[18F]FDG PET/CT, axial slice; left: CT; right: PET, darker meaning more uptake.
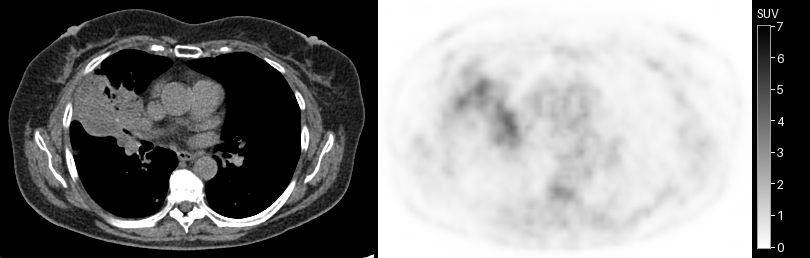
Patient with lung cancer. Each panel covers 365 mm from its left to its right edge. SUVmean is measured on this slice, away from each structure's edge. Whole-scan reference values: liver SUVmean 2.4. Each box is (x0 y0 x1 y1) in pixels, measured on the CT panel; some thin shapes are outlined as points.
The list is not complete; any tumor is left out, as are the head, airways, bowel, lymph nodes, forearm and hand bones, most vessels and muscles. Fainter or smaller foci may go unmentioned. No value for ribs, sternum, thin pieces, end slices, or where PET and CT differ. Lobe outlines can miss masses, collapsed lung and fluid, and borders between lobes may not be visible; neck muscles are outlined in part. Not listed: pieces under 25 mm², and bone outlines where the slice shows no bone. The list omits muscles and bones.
Chest.
Left lower lobe (205 144 300 218): SUVmean 0.6, well below the liver. The right lower lobe is at (70 122 177 216), SUVmean 0.7, well below the liver. The left upper lobe is at (188 53 300 150), SUVmean 0.4, well below the liver. Right upper lobe, (98 50 170 92), SUVmean 0.7, well below the liver. Aorta (161 82 189 115) and (193 156 217 179): SUVmean 1.5, below the liver. The pulmonary artery is at (191 82 220 118) and (135 131 160 144) and (235 156 241 164), SUVmean 1.4, below the liver.
There is a focus of increased uptake in the chest, right of the midline (peak SUV 4.2 in this picture), at (122 110 137 133). A focus of increased uptake lies in the chest, right of the midline, next to the right upper lobe, at (98 82 107 95); peak SUV 3.8 in this picture. A focus of increased uptake lies in the chest, right of the midline, at (81 100 87 104); peak SUV 3.6 in this picture.